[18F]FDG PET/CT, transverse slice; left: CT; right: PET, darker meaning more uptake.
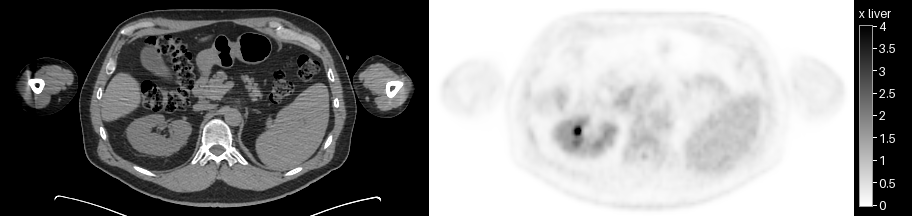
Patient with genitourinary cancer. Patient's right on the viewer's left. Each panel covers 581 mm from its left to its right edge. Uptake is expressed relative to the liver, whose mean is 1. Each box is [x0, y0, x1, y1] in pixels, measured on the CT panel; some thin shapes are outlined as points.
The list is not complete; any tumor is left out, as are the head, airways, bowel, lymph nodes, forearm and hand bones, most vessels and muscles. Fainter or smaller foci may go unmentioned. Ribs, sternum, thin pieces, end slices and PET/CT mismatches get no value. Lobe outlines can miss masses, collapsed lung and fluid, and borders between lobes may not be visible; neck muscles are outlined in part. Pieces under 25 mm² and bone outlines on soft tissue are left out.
Abdomen.
On this slice:
- Gallbladder: [140, 46, 172, 81]; about 0.2 x liver
- Right kidney: [128, 114, 191, 155]; about 1.5 x liver
- Liver: [101, 72, 141, 122] and [198, 35, 213, 42]
- Pancreas: [202, 71, 225, 99] and [241, 76, 261, 101] and [266, 117, 270, 126]; about 0.4 x liver
- Spleen: [255, 84, 327, 169]; about 0.8 x liver
- Stomach with its contents: [196, 32, 270, 73]; about 0.1 x liver
- Aorta: [223, 108, 241, 126]; about 0.8 x liver
- IVC: [193, 102, 213, 110]; about 0.8 x liver
- Portal or splenic vein: [217, 82, 233, 95]
- Left paraspinal muscles: [222, 164, 272, 188]; about 0.2 x liver
- Right paraspinal muscles: [165, 164, 214, 189]; about 0.2 x liver
- Left humerus: [386, 81, 402, 97]; about 0.2 x liver
- Right humerus: [29, 79, 43, 93]; about 0.2 x liver
- Vertebra: [200, 120, 236, 165]; about 0.9 x liver
- Right ribs: [107, 63, 113, 73] and [97, 88, 101, 98] and [100, 128, 105, 139] and [192, 148, 203, 163] and [135, 167, 155, 175]
- Left ribs: [328, 69, 333, 81] and [335, 99, 337, 106] and [325, 137, 330, 148] and [232, 148, 246, 164] and [285, 168, 301, 175]
Increased uptake in or close to the right kidney lies at [143, 124, 152, 145]; peak above the display maximum of 4 x liver.